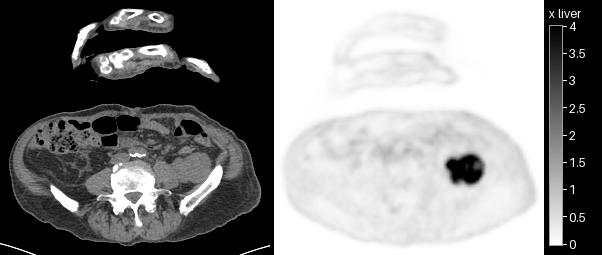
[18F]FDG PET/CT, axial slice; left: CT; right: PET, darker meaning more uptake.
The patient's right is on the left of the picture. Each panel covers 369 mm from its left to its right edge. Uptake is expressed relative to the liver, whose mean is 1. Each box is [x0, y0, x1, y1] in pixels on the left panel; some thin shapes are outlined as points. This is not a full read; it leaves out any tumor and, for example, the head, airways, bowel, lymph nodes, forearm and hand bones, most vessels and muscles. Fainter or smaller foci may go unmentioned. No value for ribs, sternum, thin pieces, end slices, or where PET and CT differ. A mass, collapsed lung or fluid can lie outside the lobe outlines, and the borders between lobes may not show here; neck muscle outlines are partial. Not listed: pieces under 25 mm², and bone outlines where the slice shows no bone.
Lower abdomen, at the iliac crests.
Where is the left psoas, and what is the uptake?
At [154, 162, 178, 186]; mean uptake 0.5 times the liver's.
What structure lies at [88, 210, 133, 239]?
Right deep back muscles, mean uptake 0.3 times the liver's.
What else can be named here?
Right ilium: outline 50,185 53,185 65,196 74,200 78,206 77,210 73,211 65,207 54,196; mean uptake 0.4 times the liver's
Left deep back muscles: [143, 209, 178, 238]; mean uptake 0.4 times the liver's
Left common iliac artery: [137, 148, 146, 157]
Right common iliac artery: [129, 148, 136, 155]
Left ilium: outline 218,164 222,170 218,185 203,196 186,215 180,213 181,200 195,192; mean uptake 0.4 times the liver's
Right kidney: [81, 154, 85, 158]
Inferior vena cava: [116, 153, 127, 160]
Vertebrae (parts of two levels): outline 124,169 149,173 153,178 154,188 167,189 170,192 169,195 159,194 153,202 143,200 136,207 138,221 130,205 122,202 116,207 117,213 114,213 114,207 109,200 97,198 100,195 113,193 112,184 116,175 and [144, 201, 152, 211] and [118, 203, 125, 211]; mean uptake 0.5 times the liver's
Right psoas: [86, 169, 110, 193]; mean uptake 0.3 times the liver's
There is also increased uptake at [171, 154, 209, 184] (peak above 4 times the liver's mean, the top of the scale).